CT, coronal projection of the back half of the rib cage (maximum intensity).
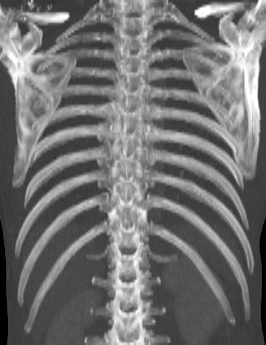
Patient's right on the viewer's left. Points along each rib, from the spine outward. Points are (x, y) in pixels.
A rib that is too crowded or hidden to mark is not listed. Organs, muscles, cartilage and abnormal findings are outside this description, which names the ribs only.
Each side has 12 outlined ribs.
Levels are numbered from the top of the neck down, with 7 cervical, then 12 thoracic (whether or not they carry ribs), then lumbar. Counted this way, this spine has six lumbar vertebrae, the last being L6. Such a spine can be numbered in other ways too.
Right 1st rib: (104, 9)
Right 2nd rib: (104, 18) (84, 23)
Right 3rd rib: (104, 37) (83, 37)
Right 4th rib: (104, 54) (83, 54) (62, 53)
Right 5th rib: (103, 73) (83, 71)
Right 6th rib: (102, 89) (82, 89)
Right 7th rib: (101, 109) (80, 109) (59, 114)
Right 8th rib: (100, 128) (79, 131) (58, 138)
Right 9th rib: (99, 152) (78, 157) (57, 166)
Right 10th rib: (98, 174) (77, 181) (56, 192)
Right 11th rib: (98, 200) (78, 209) (57, 224)
Right 12th rib: (99, 229) (78, 244) (58, 266)
Left 1st rib: (183, 16)
Left 3rd rib: (163, 34) (183, 35)
Left 4th rib: (162, 54) (181, 55)
Left 5th rib: (162, 74) (183, 74)
Left 6th rib: (161, 93) (181, 94) (201, 102)
Left 7th rib: (160, 111) (180, 114) (201, 121)
Left 8th rib: (158, 134) (179, 137) (199, 143)
Left 9th rib: (157, 155) (178, 160) (198, 168)
Left 10th rib: (156, 176) (177, 182) (198, 193)
Left 11th rib: (157, 200) (178, 209) (199, 224)
Left 12th rib: (157, 230) (178, 242) (199, 262)